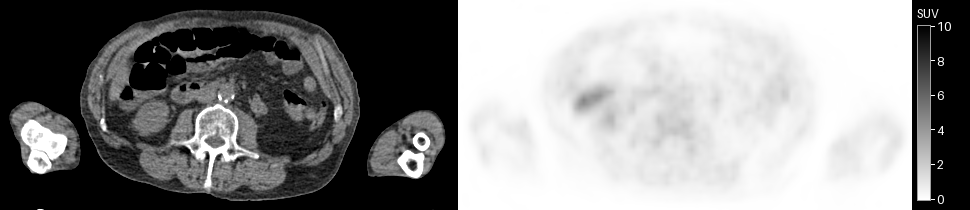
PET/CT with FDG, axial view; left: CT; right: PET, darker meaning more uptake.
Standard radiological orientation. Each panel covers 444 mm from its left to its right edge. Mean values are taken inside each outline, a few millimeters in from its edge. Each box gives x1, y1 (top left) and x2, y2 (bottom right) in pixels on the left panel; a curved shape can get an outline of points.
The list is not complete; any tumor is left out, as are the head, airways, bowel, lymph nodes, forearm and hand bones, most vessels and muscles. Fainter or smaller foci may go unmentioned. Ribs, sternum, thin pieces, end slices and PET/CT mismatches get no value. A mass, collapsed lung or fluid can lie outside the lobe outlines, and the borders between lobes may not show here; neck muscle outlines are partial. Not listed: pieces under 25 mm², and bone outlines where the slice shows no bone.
The slice passes through the abdomen.
[{"structure": "right kidney", "location": "x1=133 y1=101 x2=169 y2=134", "uptake": "mean SUV 1.9"}, {"structure": "liver", "location": "x1=109 y1=66 x2=128 y2=99"}, {"structure": "aorta", "location": "x1=217 y1=86 x2=233 y2=100"}, {"structure": "IVC", "location": "x1=197 y1=92 x2=215 y2=102"}, {"structure": "left paraspinal muscles", "location": "x1=216 y1=158 x2=281 y2=189", "uptake": "mean SUV 0.9"}, {"structure": "right paraspinal muscles", "location": "x1=143 y1=150 x2=205 y2=186", "uptake": "mean SUV 0.8"}, {"structure": "left psoas muscle", "location": "x1=240 y1=113 x2=256 y2=146", "uptake": "mean SUV 1.1"}, {"structure": "right psoas muscle", "location": "x1=173 y1=110 x2=192 y2=139", "uptake": "mean SUV 1.1"}, {"structure": "right humerus", "location": "x1=20 y1=120 x2=66 y2=159", "uptake": "mean SUV 0.3"}, {"structure": "vertebra", "location": "outline 217,104 235,115 236,145 258,157 240,154 235,159 226,160 219,152 213,158 210,185 205,186 210,152 205,149 197,157 187,146 171,143 190,140 196,134 199,113", "uptake": "mean SUV 1.8"}, {"structure": "right rib", "location": "x1=100 y1=120 x2=105 y2=129"}, {"structure": "left rib", "location": "x1=334 y1=109 x2=339 y2=117"}]
Further areas of uptake in the abdomen or pelvis: x1=123 y1=98 x2=130 y2=104; SUV up to 4.7 here.